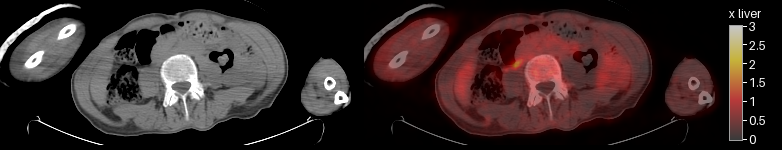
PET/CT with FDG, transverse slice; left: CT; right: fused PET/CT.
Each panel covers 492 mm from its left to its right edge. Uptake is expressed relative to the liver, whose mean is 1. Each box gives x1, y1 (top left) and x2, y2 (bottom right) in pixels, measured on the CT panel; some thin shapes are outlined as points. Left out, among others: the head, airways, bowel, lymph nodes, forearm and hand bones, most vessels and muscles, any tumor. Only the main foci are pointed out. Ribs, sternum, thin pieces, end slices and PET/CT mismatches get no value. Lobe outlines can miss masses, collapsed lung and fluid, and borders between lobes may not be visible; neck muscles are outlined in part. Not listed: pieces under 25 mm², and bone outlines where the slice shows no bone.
The slice passes through the abdomen.
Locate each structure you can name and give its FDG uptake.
[{"structure": "liver", "location": "x1=90 y1=53 x2=112 y2=106", "uptake": "here 0.9 times the whole liver's mean"}, {"structure": "left deep back muscles", "location": "x1=191 y1=95 x2=229 y2=127", "uptake": "mean uptake 0.4 times the liver's"}, {"structure": "right deep back muscles", "location": "x1=136 y1=106 x2=182 y2=130", "uptake": "mean uptake 0.4 times the liver's"}, {"structure": "left psoas", "location": "x1=195 y1=56 x2=221 y2=86", "uptake": "mean uptake 0.3 times the liver's"}, {"structure": "right psoas", "location": "x1=140 y1=66 x2=158 y2=96", "uptake": "mean uptake 0.4 times the liver's"}, {"structure": "vertebrae (parts of two levels)", "location": "x1=161 y1=55 x2=203 y2=106 and x1=191 y1=93 x2=197 y2=98 and x1=182 y1=94 x2=185 y2=107 and x1=170 y1=95 x2=177 y2=104", "uptake": "mean uptake 1.0 times the liver's"}]